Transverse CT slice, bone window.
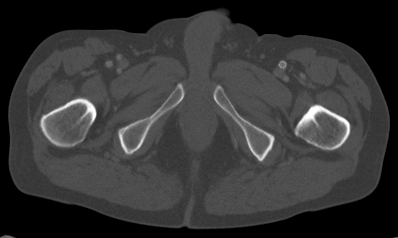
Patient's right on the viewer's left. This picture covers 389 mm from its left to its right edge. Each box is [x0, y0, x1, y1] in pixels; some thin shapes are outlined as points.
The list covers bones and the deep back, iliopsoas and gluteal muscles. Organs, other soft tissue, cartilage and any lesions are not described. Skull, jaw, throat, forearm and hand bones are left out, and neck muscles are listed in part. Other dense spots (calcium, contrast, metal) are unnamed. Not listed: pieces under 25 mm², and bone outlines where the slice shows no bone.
The slice passes through the pelvis.
The left inferior pubic (ischiopubic) ramus and ischium are at outline 217,85 223,88 241,118 274,136 271,149 262,161 253,155 244,134 213,100 212,90. Right inferior pubic (ischiopubic) ramus and ischium: outline 178,84 183,87 182,100 149,127 139,149 124,152 118,130 151,116. Left femur: [295, 104, 350, 150]. The right femur is at [39, 97, 96, 147]. Left gluteus maximus: [209, 159, 349, 214]. Right gluteus maximus: [40, 154, 176, 209]. The left iliopsoas is at [298, 93, 311, 107]. The right iliopsoas is at [83, 76, 103, 98].